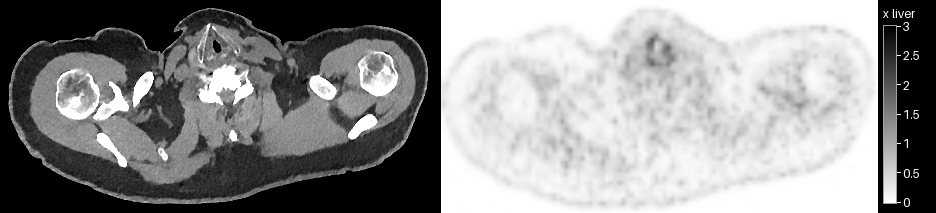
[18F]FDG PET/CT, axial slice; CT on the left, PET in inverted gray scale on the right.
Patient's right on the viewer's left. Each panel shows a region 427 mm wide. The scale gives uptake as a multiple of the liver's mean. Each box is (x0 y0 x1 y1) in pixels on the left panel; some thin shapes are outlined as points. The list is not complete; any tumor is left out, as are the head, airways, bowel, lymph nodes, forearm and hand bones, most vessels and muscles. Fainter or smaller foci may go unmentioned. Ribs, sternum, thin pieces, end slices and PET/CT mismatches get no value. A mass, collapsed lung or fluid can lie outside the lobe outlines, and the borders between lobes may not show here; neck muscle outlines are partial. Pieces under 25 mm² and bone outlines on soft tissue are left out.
Lower neck.
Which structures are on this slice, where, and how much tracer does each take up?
[{"structure": "right thyroid lobe", "location": "(189 49 200 67)"}, {"structure": "left deep back muscles (part)", "location": "(237 101 258 134)", "uptake": "mean uptake 0.5 times the liver's"}, {"structure": "right deep back muscles (part)", "location": "(200 110 222 137)", "uptake": "mean uptake 0.5 times the liver's"}, {"structure": "left clavicle", "location": "(306 71 335 97)", "uptake": "mean uptake 0.7 times the liver's"}, {"structure": "right clavicle", "location": "(135 68 154 99)", "uptake": "mean uptake 0.4 times the liver's"}, {"structure": "left humerus", "location": "(358 49 398 97)", "uptake": "mean uptake 0.2 times the liver's"}, {"structure": "right humerus", "location": "(55 68 100 119)", "uptake": "mean uptake 0.2 times the liver's"}, {"structure": "left scapula", "location": "(347 115 374 142)"}, {"structure": "right scapula", "location": "(88 80 131 120) and outline 100,132 110,135 117,150 127,161 127,168 123,168 118,163 115,154 98,142 97,135", "uptake": "mean uptake 0.5 times the liver's"}, {"structure": "cervical vertebrae (parts of two levels)", "location": "(198 68 248 91) and (235 86 254 97) and (200 91 220 100) and (201 98 216 102) and (224 100 237 142)", "uptake": "mean uptake 0.7 times the liver's"}]
There is a focus of increased uptake in the lower neck, right of the midline, in front of the spine (peak uptake 1.9 times the liver's mean), at (206 37 214 49). There is a focus of increased uptake in the lower neck, near the midline, in front of the spine (peak uptake 1.8 times the liver's mean), at (222 45 232 64). A focus of increased uptake lies in the lower neck, right of the midline, in front of the spine, at (206 57 216 65); peak uptake 1.8 times the liver's mean.